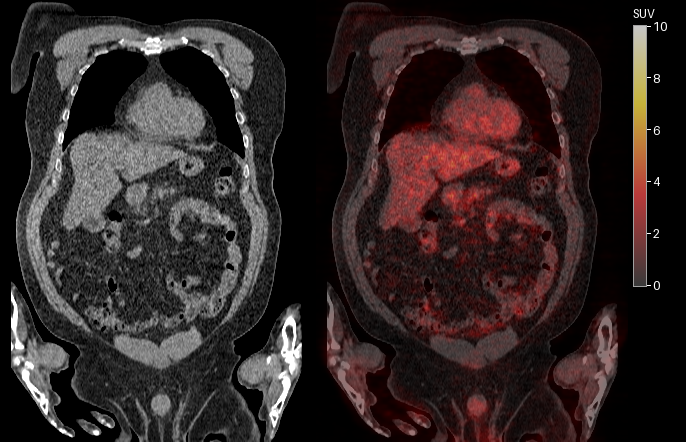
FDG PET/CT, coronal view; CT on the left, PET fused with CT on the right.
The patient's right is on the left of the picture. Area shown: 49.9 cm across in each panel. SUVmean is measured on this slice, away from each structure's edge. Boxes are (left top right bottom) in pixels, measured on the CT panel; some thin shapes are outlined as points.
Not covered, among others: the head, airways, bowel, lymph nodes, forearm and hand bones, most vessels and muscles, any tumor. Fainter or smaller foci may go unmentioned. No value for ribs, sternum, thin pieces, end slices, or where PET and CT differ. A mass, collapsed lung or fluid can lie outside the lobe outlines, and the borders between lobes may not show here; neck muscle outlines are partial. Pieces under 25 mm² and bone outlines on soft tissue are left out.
The plane lies in the front part of the trunk.
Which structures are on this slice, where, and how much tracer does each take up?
Gallbladder, (82 215 104 231), SUVmean 1.7. Liver, (63 133 185 229), SUVmean 2.3. The right middle lobe is at (63 92 121 147), SUVmean 0.4. Left upper lobe outline 183,49 194,49 208,56 221,73 232,99 234,119 243,144 243,156 219,141 216,134 216,124 208,110 197,100 187,85 176,80 161,65 160,58 163,54 170,54: SUVmean 0.5. Right upper lobe (75 52 145 98): SUVmean 0.4. Pancreas: (150 185 174 198). The stomach is at (179 155 203 175) and (127 184 147 203), SUVmean 2.4; within 1 cm of its outline or inside it: peak SUV 4.4 in this picture. Myocardium, (164 96 205 139), SUVmean 2.2. The left ventricle is at (173 103 199 132), SUVmean 2.7. Right ventricle (127 82 176 141): SUVmean 1.9. The portal and splenic vein is at (117 167 123 169). Sternum: (142 37 162 53). Right ribs: (95 51 107 55) and (80 66 89 74) and (71 86 76 95) and (63 110 68 119) and (58 133 62 143) and (56 159 60 171). Left ribs: (182 37 187 44) and (202 51 212 57) and (218 67 227 76) and (230 88 237 98) and (235 112 243 123) and (243 137 246 147) and (244 165 248 177).